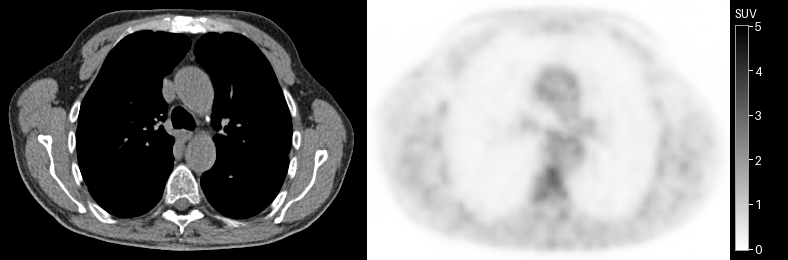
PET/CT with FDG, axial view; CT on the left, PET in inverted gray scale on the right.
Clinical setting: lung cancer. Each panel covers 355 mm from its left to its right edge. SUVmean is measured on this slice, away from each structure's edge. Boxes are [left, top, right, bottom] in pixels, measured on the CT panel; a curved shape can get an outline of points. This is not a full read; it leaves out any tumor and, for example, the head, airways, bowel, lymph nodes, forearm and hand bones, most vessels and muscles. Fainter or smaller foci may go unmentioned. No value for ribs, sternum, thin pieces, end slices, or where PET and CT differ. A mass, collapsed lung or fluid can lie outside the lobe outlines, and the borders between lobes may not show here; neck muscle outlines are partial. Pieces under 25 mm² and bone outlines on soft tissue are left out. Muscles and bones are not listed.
Chest.
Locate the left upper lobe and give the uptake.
At [195, 33, 291, 158]; SUVmean 0.3.
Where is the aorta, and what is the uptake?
At [174, 67, 213, 115] and [185, 131, 216, 172]; SUVmean 1.5.
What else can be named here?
Right upper lobe: [77, 31, 190, 184]; SUVmean 0.3
Left lower lobe: [202, 148, 287, 217]; SUVmean 0.3
Right lower lobe: [88, 150, 173, 217]; SUVmean 0.3